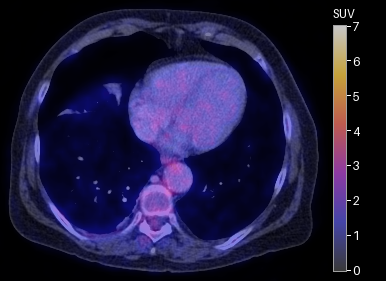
18F-FDG PET/CT, transverse slice; fused image.
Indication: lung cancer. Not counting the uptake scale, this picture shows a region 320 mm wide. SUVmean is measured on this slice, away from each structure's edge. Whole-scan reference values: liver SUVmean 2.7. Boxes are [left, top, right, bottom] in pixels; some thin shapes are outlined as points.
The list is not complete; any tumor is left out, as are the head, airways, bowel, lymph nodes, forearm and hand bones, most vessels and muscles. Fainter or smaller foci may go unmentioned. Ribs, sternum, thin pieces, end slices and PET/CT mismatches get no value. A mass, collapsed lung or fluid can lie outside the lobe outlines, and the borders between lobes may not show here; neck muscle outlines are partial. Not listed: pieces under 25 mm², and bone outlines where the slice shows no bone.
The slice passes through the chest.
| Structure | Location | Uptake |
|---|---|---|
| left lower lobe | [176, 120, 283, 239] | SUVmean about 0.5, well below the liver |
| right lower lobe | [39, 112, 160, 233] | SUVmean about 0.7, well below the liver |
| right middle lobe | [39, 84, 129, 129] | SUVmean about 1.1, below the liver |
| left upper lobe | outline 204,41 242,50 259,64 274,87 282,120 260,119 239,126 249,103 246,78 231,63 209,51 203,45 | SUVmean about 0.4, well below the liver |
| myocardium | outline 224,66 232,67 245,78 248,87 245,114 222,145 199,148 196,141 215,137 232,120 241,100 239,81 228,72 219,74 203,96 178,120 175,110 199,81 | SUVmean about 1.4, below the liver |
| left atrium | [161, 123, 195, 149] | SUVmean about 1.6, below the liver |
| right atrium | [126, 84, 172, 142] | SUVmean about 1.8, below the liver |
| left ventricle | [179, 73, 240, 140] | SUVmean about 1.8, below the liver |
| right ventricle | [150, 60, 223, 109] | SUVmean about 1.7, below the liver |
| aorta | [164, 163, 192, 192] | SUVmean about 2.2, below the liver |
| left deep back muscles | [159, 238, 202, 259] | SUVmean about 0.9 |
| right deep back muscles | [104, 235, 148, 254] | SUVmean about 1.2 |
| vertebrae (parts of two levels) | [144, 186, 168, 194] and [144, 207, 171, 216] and [141, 221, 148, 226] and [139, 226, 171, 240] | - |
| right ribs | [38, 83, 48, 103] and [35, 137, 38, 163] and [50, 204, 86, 239] and [122, 213, 141, 234] | - |
| left ribs | [253, 53, 266, 71] and [284, 113, 289, 140] and [273, 169, 285, 196] and [170, 214, 178, 228] and [215, 229, 249, 249] | - |